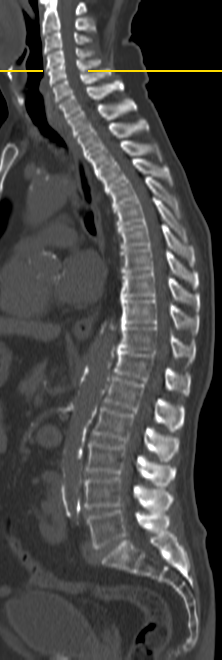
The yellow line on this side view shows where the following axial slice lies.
The line runs through the body of C5.
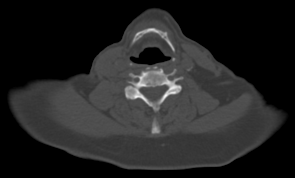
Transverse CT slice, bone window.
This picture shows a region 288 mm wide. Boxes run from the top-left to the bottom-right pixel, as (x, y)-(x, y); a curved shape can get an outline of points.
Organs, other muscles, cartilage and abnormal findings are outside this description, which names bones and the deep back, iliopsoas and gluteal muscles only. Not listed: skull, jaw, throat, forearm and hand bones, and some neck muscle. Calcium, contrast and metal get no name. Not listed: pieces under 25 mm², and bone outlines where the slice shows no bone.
| Structure | Location |
|---|---|
| C5 vertebra | (125, 67)-(182, 110) |
| part of C6 | (151, 120)-(159, 132) |
| left deep back muscles (part) | (167, 111)-(179, 124) |
| right deep back muscles (part) | (131, 119)-(141, 124) |